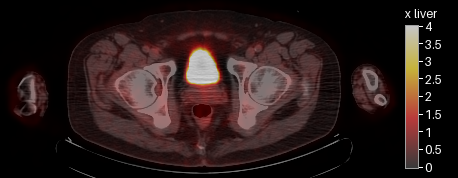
18F-FDG PET/CT, transverse slice; fused image.
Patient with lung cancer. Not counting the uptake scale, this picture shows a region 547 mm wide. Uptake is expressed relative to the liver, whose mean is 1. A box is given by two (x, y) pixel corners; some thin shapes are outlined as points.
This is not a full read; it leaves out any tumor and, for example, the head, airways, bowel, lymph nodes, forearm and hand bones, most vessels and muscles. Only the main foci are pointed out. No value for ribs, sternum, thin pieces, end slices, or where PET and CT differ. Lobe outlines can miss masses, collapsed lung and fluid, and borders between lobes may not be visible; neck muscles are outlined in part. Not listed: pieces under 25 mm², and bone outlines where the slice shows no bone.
The slice passes through the pelvis.
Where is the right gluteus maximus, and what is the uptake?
Outline (94, 107) (134, 123) (155, 138) (184, 145) (187, 154) (149, 149) (105, 131) (96, 123) (92, 115); about 0.3 x liver.
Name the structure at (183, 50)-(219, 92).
Bladder, peak above the display maximum of 4 x liver.
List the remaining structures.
Right acetabulum, superior pubic ramus and ischium: (138, 62)-(174, 127); about 0.5 x liver
Left iliopsoas muscle: (258, 42)-(281, 62); about 0.3 x liver
Left femur: (248, 66)-(291, 106); about 0.2 x liver
Right iliopsoas muscle: (123, 44)-(145, 62); about 0.4 x liver
Left external iliac or femoral artery: (254, 45)-(261, 51)
Right external iliac or femoral vein: (149, 49)-(159, 59)
Left external iliac or femoral vein: (245, 48)-(254, 58)
Right femur: (115, 69)-(156, 108); about 0.3 x liver
Left acetabulum, superior pubic ramus and ischium: outline (230, 59) (256, 65) (256, 68) (244, 79) (243, 90) (267, 105) (265, 109) (256, 113) (254, 123) (246, 129) (238, 123) (239, 84) (236, 76) (228, 68); about 0.4 x liver
Right gluteus medius: (87, 60)-(102, 104); about 0.4 x liver
Left gluteus maximus: outline (307, 102) (312, 103) (312, 111) (308, 119) (296, 130) (259, 147) (223, 154) (216, 152) (220, 143) (249, 137) (291, 116); about 0.2 x liver
Right gluteus minimus: (100, 75)-(109, 98)
Right external iliac or femoral artery: (142, 46)-(149, 52)